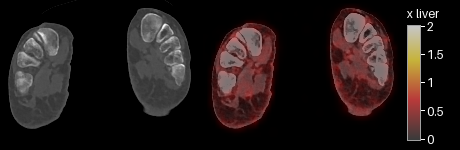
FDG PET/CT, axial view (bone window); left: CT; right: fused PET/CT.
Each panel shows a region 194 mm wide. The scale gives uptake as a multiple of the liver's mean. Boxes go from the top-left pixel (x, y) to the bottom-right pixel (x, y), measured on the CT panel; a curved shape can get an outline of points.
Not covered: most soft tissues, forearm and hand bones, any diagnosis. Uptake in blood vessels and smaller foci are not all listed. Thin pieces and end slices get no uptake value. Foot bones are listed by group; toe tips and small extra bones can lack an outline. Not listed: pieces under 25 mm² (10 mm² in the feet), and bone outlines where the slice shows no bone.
Ankle or foot level.
[{"structure": "left metatarsal bones", "location": "(142, 13) to (184, 82)", "uptake": "mean uptake 0.1 times the liver's"}, {"structure": "right tarsal and metatarsal bones", "location": "(16, 28) to (58, 93)"}]